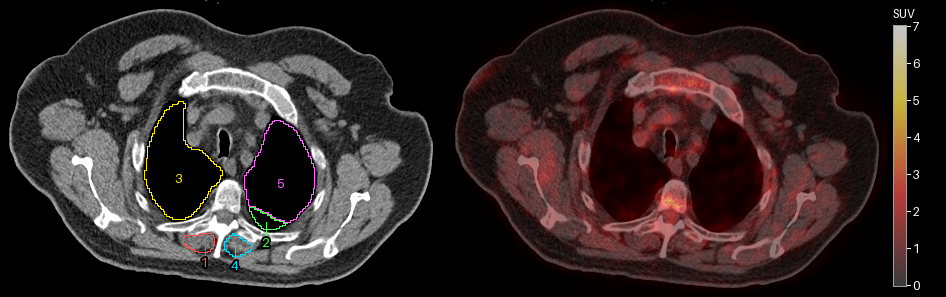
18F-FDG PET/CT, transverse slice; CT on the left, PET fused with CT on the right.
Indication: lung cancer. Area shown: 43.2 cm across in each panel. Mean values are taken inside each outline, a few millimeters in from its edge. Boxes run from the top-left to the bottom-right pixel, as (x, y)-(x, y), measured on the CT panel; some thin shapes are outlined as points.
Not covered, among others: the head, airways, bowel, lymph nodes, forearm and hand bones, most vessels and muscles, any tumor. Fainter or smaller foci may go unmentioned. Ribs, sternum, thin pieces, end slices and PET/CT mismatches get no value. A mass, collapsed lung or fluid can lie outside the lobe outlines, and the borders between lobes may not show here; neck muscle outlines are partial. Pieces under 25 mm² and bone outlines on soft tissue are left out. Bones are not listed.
The slice passes through the chest.
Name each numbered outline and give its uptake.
1: right deep back muscles, SUVmean 1.0
2: left lower lobe
3: right upper lobe, SUVmean 0.5
4: left deep back muscles, SUVmean 0.9
5: left upper lobe, SUVmean 0.4